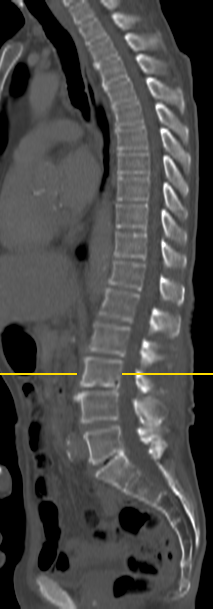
The yellow line on this side view shows where the following axial slice lies.
The line crosses the L3 vertebral body.
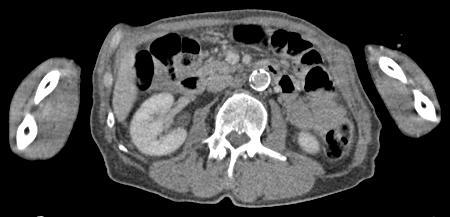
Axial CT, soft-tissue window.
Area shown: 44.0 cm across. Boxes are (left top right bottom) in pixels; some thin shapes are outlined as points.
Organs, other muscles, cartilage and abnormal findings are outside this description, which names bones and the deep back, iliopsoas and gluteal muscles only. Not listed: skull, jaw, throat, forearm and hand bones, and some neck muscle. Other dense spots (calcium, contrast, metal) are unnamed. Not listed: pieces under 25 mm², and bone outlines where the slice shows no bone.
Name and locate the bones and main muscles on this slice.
Anatomy:
- Part of L2: (220 149 225 156)
- L3 vertebra: outline 237,94 249,95 261,103 267,117 258,137 259,144 284,159 262,151 251,156 242,150 236,155 232,173 228,174 231,149 223,145 216,156 210,157 210,146 203,140 216,131 217,114 223,103
- Right 11th rib: (108 114 113 125)
- Left deep back muscles: (237 158 310 198)
- Right deep back muscles: (154 155 225 194)
- Left psoas: (266 105 285 147)
- Right psoas: (190 108 207 142)